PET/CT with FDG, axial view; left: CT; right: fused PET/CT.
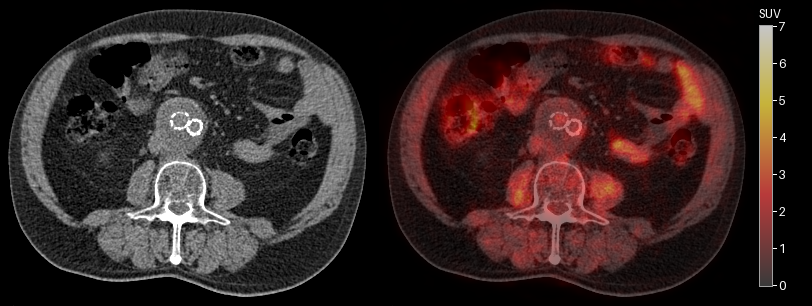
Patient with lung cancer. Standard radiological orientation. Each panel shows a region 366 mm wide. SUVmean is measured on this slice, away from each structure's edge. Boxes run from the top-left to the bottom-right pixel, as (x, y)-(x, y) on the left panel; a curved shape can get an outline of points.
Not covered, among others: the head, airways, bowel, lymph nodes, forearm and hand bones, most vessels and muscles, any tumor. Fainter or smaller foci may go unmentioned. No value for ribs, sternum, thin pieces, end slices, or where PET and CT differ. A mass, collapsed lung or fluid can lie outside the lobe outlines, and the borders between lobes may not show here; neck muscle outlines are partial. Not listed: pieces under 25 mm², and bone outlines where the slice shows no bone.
The slice passes through the abdomen.
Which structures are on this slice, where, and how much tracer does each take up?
Structures:
- Aorta: (168, 100)-(204, 152); mean SUV 1.5
- IVC: (148, 130)-(164, 152); mean SUV 1.9
- Left paraspinal muscles: (185, 227)-(253, 270); mean SUV 0.9
- Right paraspinal muscles: (102, 222)-(169, 264); mean SUV 1.3
- Left psoas muscle: (210, 171)-(243, 210); mean SUV 2.6
- Right psoas muscle: (128, 164)-(152, 203); mean SUV 2.5
- Vertebra: outline (174, 161) (199, 169) (205, 186) (202, 205) (228, 221) (227, 224) (213, 220) (205, 223) (183, 221) (179, 229) (177, 263) (169, 260) (172, 254) (170, 221) (157, 217) (151, 220) (129, 217) (129, 213) (154, 205) (157, 173) (165, 164); mean SUV 1.6